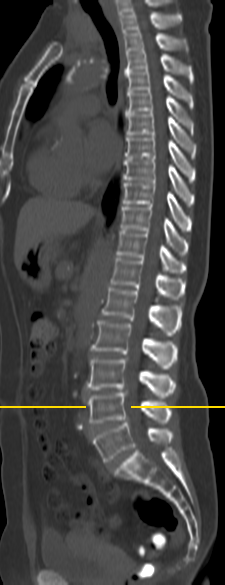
Sagittal CT along the spine; the yellow line, broken over the vertebra, marks the level of the next picture.
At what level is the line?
The line crosses the L4 vertebral body.
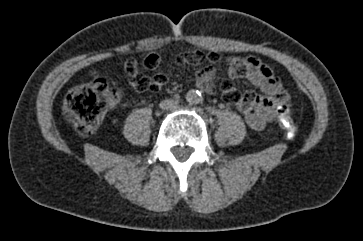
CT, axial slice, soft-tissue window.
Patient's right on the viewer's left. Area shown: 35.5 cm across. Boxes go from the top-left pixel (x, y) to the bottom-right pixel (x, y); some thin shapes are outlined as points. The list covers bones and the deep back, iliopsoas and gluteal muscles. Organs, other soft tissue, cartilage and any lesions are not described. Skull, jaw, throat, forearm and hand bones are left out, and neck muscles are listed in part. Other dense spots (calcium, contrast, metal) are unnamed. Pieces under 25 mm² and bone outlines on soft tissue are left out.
[{"structure": "L4 vertebra", "location": "(149, 111) to (217, 190)"}, {"structure": "left deep back muscles", "location": "(190, 162) to (254, 210)"}, {"structure": "right deep back muscles", "location": "(109, 162) to (177, 209)"}, {"structure": "left psoas", "location": "(215, 110) to (243, 144)"}, {"structure": "right psoas", "location": "(126, 108) to (151, 144)"}]